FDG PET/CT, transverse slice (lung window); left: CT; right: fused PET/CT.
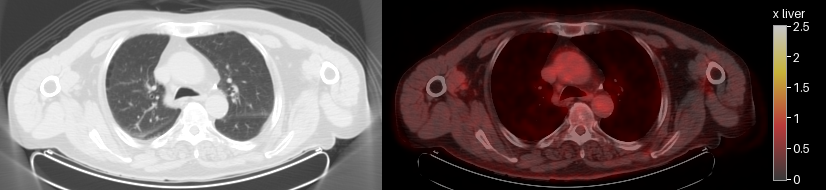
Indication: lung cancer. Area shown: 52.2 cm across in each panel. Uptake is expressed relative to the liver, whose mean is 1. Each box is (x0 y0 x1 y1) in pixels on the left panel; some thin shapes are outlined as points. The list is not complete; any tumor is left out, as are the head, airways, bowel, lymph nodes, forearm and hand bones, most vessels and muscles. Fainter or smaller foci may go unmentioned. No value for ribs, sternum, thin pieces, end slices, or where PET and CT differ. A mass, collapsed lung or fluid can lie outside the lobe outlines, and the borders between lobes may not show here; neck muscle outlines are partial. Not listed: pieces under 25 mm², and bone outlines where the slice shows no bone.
Chest.
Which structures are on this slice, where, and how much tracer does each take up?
| Structure | Location | Uptake |
|---|---|---|
| left lower lobe | (214 113 266 140) | mean uptake 0.2 times the liver's |
| right lower lobe | outline 176,117 173,125 163,134 149,139 140,139 | - |
| left upper lobe | (187 31 274 118) | mean uptake 0.2 times the liver's |
| right upper lobe | (106 34 180 138) | mean uptake 0.2 times the liver's |
| aorta | (169 51 203 83) and (205 95 228 117) | mean uptake 0.7 times the liver's |
| left deep back muscles | (199 142 225 160) | mean uptake 0.3 times the liver's |
| right deep back muscles | (162 142 191 160) | mean uptake 0.3 times the liver's |
| left humerus | (320 62 338 83) | mean uptake 0.2 times the liver's |
| right humerus | (41 75 59 96) | mean uptake 0.2 times the liver's |
| left scapula | outline 292,131 292,136 286,145 268,159 265,154 274,150 | - |
| right scapula | outline 93,130 97,132 103,143 113,153 129,158 129,165 118,165 116,157 109,151 101,148 91,138 90,133 | - |
| sternum | (172 23 199 36) | - |
| vertebrae (parts of two levels) | (170 103 219 144) and (194 150 197 156) | mean uptake 0.5 times the liver's |
| right ribs | (105 39 121 67) and outline 180,120 181,125 167,137 163,144 159,146 153,145 153,142 156,139 164,135 and outline 117,128 139,144 139,146 132,146 124,141 118,134 | - |
| left ribs | (250 38 267 58) and (272 96 280 127) and outline 209,122 223,137 237,142 250,142 254,146 249,149 229,146 226,139 208,128 | - |